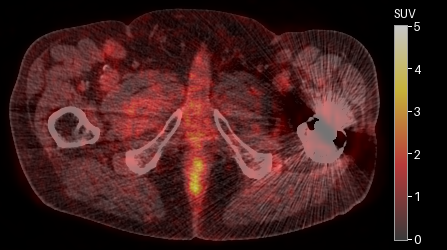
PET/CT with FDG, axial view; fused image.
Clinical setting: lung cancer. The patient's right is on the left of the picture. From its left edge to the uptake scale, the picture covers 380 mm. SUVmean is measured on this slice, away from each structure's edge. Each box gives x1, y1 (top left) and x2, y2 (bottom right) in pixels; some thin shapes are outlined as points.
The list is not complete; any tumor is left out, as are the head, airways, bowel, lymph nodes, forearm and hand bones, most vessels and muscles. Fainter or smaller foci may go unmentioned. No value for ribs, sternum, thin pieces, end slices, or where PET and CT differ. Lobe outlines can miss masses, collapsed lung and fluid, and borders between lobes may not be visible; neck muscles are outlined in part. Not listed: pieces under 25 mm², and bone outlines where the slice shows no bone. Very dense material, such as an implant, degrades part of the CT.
Pelvic level.
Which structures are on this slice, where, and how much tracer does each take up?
Left gluteus maximus x1=227 y1=174 x2=323 y2=225: mean SUV 0.7. Right gluteus maximus x1=56 y1=159 x2=161 y2=218: mean SUV 0.6. Left ischiopubic ramus and ischium outline 214,110 219,111 241,142 258,153 271,154 271,169 262,177 248,177 243,172 221,137: mean SUV 0.9. The right ischiopubic ramus and ischium are at outline 178,108 182,110 179,124 161,148 154,166 139,175 131,170 126,164 126,153 150,142, mean SUV 0.9. Left femur, x1=297 y1=111 x2=341 y2=164, mean SUV 0.5. Right femur x1=48 y1=106 x2=99 y2=147: mean SUV 0.5.